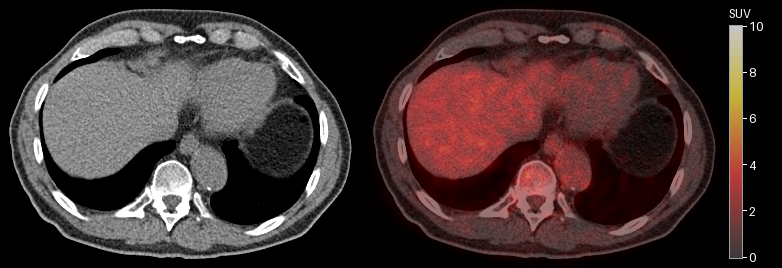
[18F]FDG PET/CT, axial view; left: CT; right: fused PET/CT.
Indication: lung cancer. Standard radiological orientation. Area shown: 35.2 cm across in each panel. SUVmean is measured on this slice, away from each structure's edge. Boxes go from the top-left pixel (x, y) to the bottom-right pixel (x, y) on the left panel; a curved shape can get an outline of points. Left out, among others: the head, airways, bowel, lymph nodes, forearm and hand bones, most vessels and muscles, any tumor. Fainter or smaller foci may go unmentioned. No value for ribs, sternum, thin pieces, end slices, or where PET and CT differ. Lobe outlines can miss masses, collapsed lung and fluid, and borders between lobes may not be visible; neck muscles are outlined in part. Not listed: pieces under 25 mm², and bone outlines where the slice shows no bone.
Level of the lung bases and upper abdomen.
[{"structure": "liver", "location": "(43, 61) to (187, 177)", "uptake": "SUVmean 2.9"}, {"structure": "left lower lobe", "location": "outline (300, 96) (308, 98) (315, 106) (319, 146) (312, 171) (298, 199) (284, 211) (262, 222) (236, 223) (223, 219) (212, 208) (211, 198) (228, 183) (228, 160) (222, 149) (226, 143) (238, 141) (247, 162) (269, 178) (293, 175) (308, 159) (313, 148) (314, 124) (308, 110) (297, 102)", "uptake": "SUVmean 0.8"}, {"structure": "right lower lobe", "location": "outline (169, 141) (175, 146) (151, 166) (138, 194) (113, 209) (89, 208) (74, 202) (52, 179) (43, 154) (44, 143) (54, 165) (66, 175) (99, 180) (115, 175) (145, 147) and (57, 66) to (71, 79)", "uptake": "SUVmean 0.9"}, {"structure": "right middle lobe", "location": "(71, 49) to (119, 68)"}, {"structure": "myocardium", "location": "(206, 66) to (276, 134)", "uptake": "SUVmean 1.2"}, {"structure": "left ventricle", "location": "(256, 78) to (264, 88)"}, {"structure": "right ventricle", "location": "(189, 58) to (258, 105)", "uptake": "SUVmean 1.6"}, {"structure": "aorta", "location": "(191, 147) to (227, 191)", "uptake": "SUVmean 2.2"}, {"structure": "inferior vena cava", "location": "(148, 116) to (178, 142)", "uptake": "SUVmean 1.9"}, {"structure": "left deep back muscles", "location": "(174, 218) to (231, 246)", "uptake": "SUVmean 1.0"}, {"structure": "right deep back muscles", "location": "(109, 215) to (164, 240)", "uptake": "SUVmean 0.8"}, {"structure": "sternum", "location": "(192, 37) to (200, 41) and (178, 37) to (185, 41)"}, {"structure": "vertebrae (parts of two levels)", "location": "(151, 161) to (191, 209) and (157, 209) to (187, 229)", "uptake": "SUVmean 2.9"}, {"structure": "right ribs", "location": "(71, 49) to (87, 60) and (35, 84) to (47, 109) and (34, 140) to (42, 163) and outline (148, 188) (151, 200) (134, 216) (116, 216) (118, 211) (135, 202) and (54, 192) to (87, 220)"}, {"structure": "left ribs", "location": "(283, 60) to (304, 83) and (320, 112) to (327, 145) and (306, 170) to (318, 195) and (193, 193) to (210, 217) and (245, 217) to (282, 234)"}]